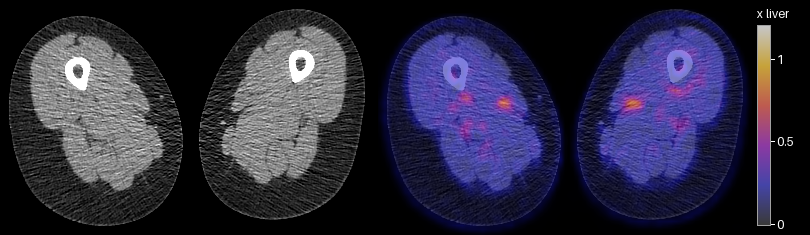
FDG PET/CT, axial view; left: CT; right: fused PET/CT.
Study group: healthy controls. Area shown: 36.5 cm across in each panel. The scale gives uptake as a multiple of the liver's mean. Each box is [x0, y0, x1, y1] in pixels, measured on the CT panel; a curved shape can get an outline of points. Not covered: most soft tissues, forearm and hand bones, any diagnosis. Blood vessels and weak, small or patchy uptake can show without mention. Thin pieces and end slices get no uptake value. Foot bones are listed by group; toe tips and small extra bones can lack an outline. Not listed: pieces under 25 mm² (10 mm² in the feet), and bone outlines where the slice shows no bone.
Thighs.
Structures:
- Left femur: [288, 49, 314, 82]; mean uptake 0.2 times the liver's
- Right femur: [65, 57, 90, 90]; mean uptake 0.3 times the liver's